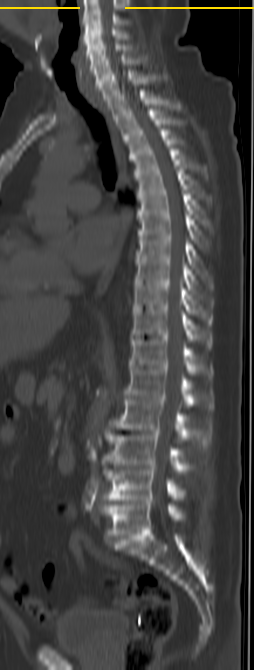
Sagittal CT along the spine; the yellow line, broken over the vertebra, marks the level of the next picture.
The slice is at C2.
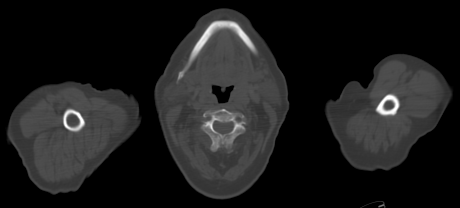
Transverse CT slice, bone window.
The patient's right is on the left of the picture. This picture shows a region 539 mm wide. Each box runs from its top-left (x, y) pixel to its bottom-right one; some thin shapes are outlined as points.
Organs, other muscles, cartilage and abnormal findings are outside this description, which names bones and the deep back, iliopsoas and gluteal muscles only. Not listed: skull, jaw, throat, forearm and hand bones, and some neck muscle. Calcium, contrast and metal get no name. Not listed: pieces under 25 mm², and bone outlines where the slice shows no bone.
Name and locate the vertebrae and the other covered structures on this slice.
Anatomy:
C2 vertebra: (201, 109) to (245, 150)
Left humerus: (376, 94) to (399, 116)
Right humerus: (63, 109) to (84, 131)